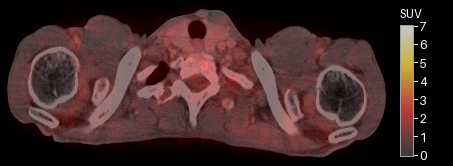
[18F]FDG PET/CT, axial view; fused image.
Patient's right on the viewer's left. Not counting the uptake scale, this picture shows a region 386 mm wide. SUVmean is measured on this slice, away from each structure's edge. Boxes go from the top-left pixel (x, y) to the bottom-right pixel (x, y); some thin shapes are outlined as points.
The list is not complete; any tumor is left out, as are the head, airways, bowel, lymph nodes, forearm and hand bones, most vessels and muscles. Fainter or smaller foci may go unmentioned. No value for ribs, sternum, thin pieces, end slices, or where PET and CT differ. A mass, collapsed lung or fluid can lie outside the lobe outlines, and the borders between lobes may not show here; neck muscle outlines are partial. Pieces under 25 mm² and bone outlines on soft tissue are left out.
Lower neck and top of the chest.
Right upper lobe: (151, 67) to (165, 82). Left thyroid lobe (204, 21) to (221, 50): SUVmean about 1.4. The right thyroid lobe is at (172, 24) to (190, 50), SUVmean about 1.3. Left deep back muscles, (200, 103) to (224, 129), SUVmean about 0.8. The right deep back muscles are at (159, 100) to (185, 125), SUVmean about 0.6. Left clavicle outline (253, 50) (269, 66) (277, 99) (296, 128) (294, 132) (288, 132) (277, 120) (252, 63) (250, 55): SUVmean about 0.4. Right clavicle, outline (135, 46) (139, 46) (141, 54) (119, 102) (106, 119) (91, 126) (91, 113) (111, 92) (121, 61), SUVmean about 0.6. Left humerus, (315, 65) to (365, 126), SUVmean about 0.3. The right humerus is at (28, 46) to (79, 109), SUVmean about 0.3. Left scapula, (285, 94) to (303, 127) and (329, 126) to (356, 143), SUVmean about 0.6. Right scapula, (91, 80) to (109, 110) and (29, 108) to (57, 128), SUVmean about 0.7. The vertebrae (parts of two levels) are at (177, 58) to (219, 126) and (156, 81) to (182, 102) and (223, 100) to (231, 108), SUVmean about 1.4. Right ribs at (139, 66) to (156, 79) and (139, 83) to (164, 96). Left rib: (223, 69) to (251, 88).